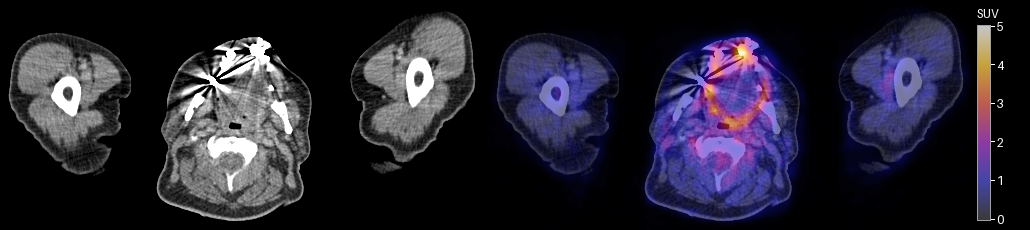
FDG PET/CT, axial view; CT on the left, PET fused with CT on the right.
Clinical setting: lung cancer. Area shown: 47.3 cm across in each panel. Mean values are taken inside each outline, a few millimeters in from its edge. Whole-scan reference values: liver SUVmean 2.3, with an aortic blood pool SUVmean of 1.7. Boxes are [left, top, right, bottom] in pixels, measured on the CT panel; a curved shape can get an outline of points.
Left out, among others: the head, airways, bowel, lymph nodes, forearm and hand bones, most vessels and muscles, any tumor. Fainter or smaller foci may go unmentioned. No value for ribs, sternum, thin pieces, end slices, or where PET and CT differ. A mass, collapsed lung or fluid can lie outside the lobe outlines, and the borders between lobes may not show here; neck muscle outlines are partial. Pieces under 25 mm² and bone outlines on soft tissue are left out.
Level of the upper cervical spine.
Structures:
Left humerus: [406, 57, 432, 106]; SUVmean 0.6
Right humerus: [52, 75, 80, 116]; SUVmean 0.9
Cervical vertebrae (parts of two levels): [212, 136, 255, 160] and [207, 138, 214, 147] and [229, 178, 231, 189]; SUVmean 1.3
There is a focus of increased uptake at the level of the upper neck, over 4 cm in front of the spine (peak SUV 4.8 in this picture), at [246, 45, 260, 60]. There is a focus of increased uptake at the level of the upper neck, over 4 cm in front of the spine, near the midline (peak SUV 4.0 in this picture), at [218, 86, 224, 98].